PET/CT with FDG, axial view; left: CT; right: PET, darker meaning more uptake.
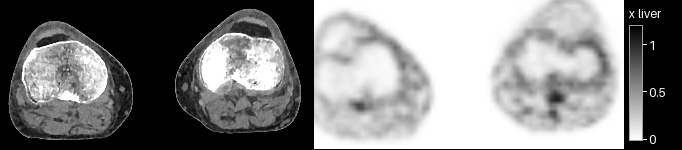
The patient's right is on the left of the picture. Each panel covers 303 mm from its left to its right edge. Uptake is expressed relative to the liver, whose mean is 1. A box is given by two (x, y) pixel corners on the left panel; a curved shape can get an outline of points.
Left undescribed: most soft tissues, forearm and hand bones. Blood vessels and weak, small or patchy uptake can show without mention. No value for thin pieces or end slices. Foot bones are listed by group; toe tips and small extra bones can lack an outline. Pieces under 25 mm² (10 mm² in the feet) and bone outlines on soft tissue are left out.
At or near the knees.
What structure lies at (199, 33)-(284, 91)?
Left tibia, about 0.2 x liver.
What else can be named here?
Right tibia: (23, 40)-(106, 102); about 0.2 x liver
A focus of increased uptake lies in the right knee region, next to the right tibia, at (42, 104)-(48, 108); up to 0.9 x liver. A blood vessel, other physiologic uptake, inflammation or a lesion can look like this.